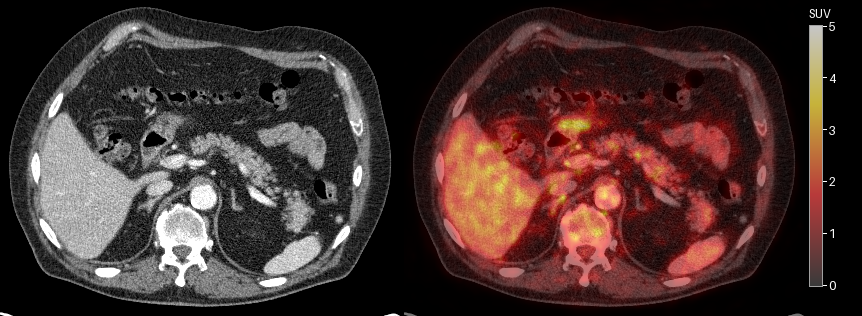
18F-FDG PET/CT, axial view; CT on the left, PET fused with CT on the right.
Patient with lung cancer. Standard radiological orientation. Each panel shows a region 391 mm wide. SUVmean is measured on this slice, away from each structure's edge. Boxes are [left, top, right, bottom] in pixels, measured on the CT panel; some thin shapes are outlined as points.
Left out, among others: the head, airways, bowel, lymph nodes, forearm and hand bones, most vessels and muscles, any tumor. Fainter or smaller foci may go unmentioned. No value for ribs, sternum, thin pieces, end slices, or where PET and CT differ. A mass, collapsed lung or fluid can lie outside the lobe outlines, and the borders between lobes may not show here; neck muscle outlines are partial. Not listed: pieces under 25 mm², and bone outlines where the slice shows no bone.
The slice passes through the abdomen.
Left adrenal gland at [231, 191, 241, 210]. Right adrenal gland at [137, 196, 161, 213]. The liver is at [40, 109, 170, 258], SUVmean about 2.4. Pancreas outline 208,133 228,136 242,148 252,149 270,166 273,179 265,182 279,190 268,193 264,187 254,184 245,166 231,161 223,155 221,148 194,152 191,142 and [285, 191, 310, 232]: SUVmean about 1.9, below the liver. Spleen [263, 236, 321, 275]: SUVmean about 1.9, below the liver. Stomach, [151, 113, 190, 138], SUVmean about 3.1, above the liver. Aorta, [191, 185, 216, 208], SUVmean about 2.4, similar to the liver. Inferior vena cava, [146, 180, 172, 196], SUVmean about 1.6, below the liver. The portal and splenic vein is at [160, 154, 184, 168] and [248, 186, 276, 207]. Left deep back muscles, [188, 265, 252, 295], SUVmean about 0.8. Right deep back muscles, [120, 262, 175, 289], SUVmean about 0.9. Vertebrae (parts of two levels) [157, 205, 207, 270] and [165, 260, 196, 285]: SUVmean about 2.4. Right ribs at [49, 94, 61, 116] and [32, 154, 39, 181] and [40, 220, 59, 247] and [97, 268, 119, 276]. Left ribs: [350, 120, 362, 135] and [354, 166, 361, 185] and [333, 226, 349, 247] and [206, 240, 211, 248] and [260, 277, 284, 285].